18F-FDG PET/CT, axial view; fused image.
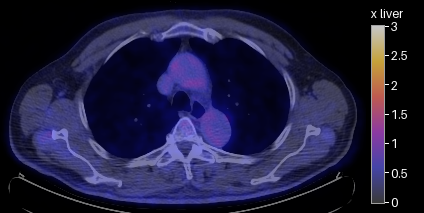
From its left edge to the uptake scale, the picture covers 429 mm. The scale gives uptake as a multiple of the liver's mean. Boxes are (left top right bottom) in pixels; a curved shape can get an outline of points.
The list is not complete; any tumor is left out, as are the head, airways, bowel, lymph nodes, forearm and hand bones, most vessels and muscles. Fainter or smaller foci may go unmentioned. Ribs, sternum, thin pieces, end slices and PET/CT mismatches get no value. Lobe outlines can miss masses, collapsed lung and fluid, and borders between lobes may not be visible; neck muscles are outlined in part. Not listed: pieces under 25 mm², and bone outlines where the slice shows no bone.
Chest.
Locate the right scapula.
Outline 61,129 67,131 67,140 74,152 87,160 100,174 118,179 121,183 119,185 114,181 87,180 92,174 89,165 70,151 64,139 52,137 54,130.
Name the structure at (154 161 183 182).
Right deep back muscles, mean uptake 0.4 times the liver's.
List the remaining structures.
Right upper lobe: (85 39 179 157); mean uptake 0.2 times the liver's
Vertebrae (parts of two levels): (172 117 197 141) and (189 145 214 162) and (157 146 182 165) and (178 156 193 178); mean uptake 0.6 times the liver's
Left scapula: outline 308,125 318,128 318,134 309,135 304,145 279,165 275,171 278,178 252,183 252,179 267,175 287,155 302,145
Sternum: (163 21 207 38)
Left lower lobe: (223 140 263 153)
Left upper lobe: (190 39 288 147); mean uptake 0.2 times the liver's
Aorta: (170 55 206 88) and (200 108 230 146); mean uptake 0.7 times the liver's
Right ribs: (106 36 136 61) and (80 102 86 127) and outline 167,139 171,139 168,149 154,163 129,166 135,159 161,148 and (90 140 107 158)
Left deep back muscles: (192 160 221 180); mean uptake 0.4 times the liver's
Left ribs: (239 37 263 54) and (284 72 294 106) and (273 124 290 149) and outline 199,138 205,140 210,146 227,153 248,157 251,161 250,163 219,161 198,142